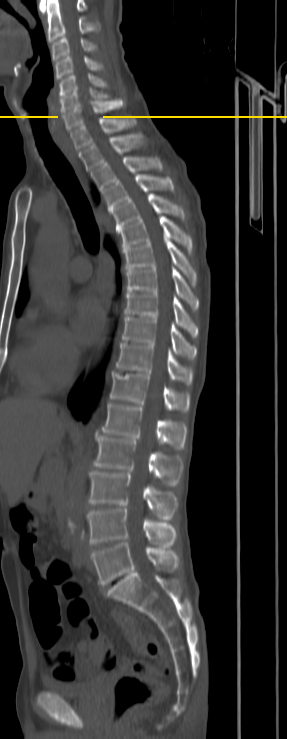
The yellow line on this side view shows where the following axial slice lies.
The line crosses the C7 vertebral body.
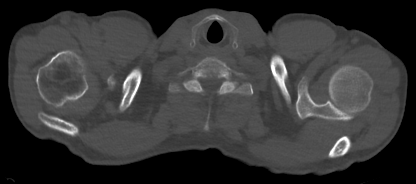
CT, axial slice, bone window.
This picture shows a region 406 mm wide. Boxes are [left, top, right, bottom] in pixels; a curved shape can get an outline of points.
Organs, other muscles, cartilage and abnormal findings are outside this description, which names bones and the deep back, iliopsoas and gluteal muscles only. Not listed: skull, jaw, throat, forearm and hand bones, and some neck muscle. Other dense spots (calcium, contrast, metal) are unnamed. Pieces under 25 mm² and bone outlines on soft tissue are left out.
The C7 vertebra is at [177, 58, 237, 94] and [234, 72, 246, 78]. Part of T1: [236, 84, 252, 94] and [169, 84, 177, 91]. Left clavicle at [271, 55, 290, 104]. Right clavicle at [116, 68, 140, 111]. The left humerus is at [328, 64, 372, 116]. Right humerus: [37, 50, 87, 107]. The left scapula is at [295, 80, 354, 120] and [329, 136, 352, 157]. Right scapula: [39, 111, 77, 135]. Left deep back muscles (part) at [217, 98, 244, 131]. The right deep back muscles (part) are at [173, 94, 202, 126].